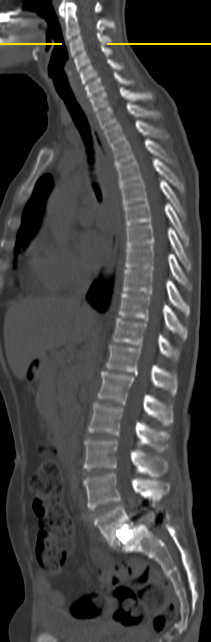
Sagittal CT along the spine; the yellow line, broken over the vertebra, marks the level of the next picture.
The line crosses the C3 vertebral body.
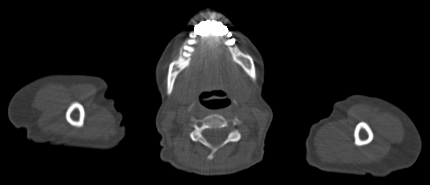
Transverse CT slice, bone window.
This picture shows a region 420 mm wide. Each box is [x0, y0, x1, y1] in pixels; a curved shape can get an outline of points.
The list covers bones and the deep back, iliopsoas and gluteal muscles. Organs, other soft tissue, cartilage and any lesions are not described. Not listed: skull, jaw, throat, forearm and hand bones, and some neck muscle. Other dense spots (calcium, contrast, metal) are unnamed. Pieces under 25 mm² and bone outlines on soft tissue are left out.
[{"structure": "C3 vertebra", "location": "outline 215,114 228,120 228,126 204,128 201,130 202,137 212,146 223,143 235,129 240,137 224,143 209,159 207,157 212,150 190,137 195,129 190,124 193,123 192,117 201,120 and [230, 117, 240, 125]"}, {"structure": "left humerus", "location": "[354, 121, 373, 146]"}, {"structure": "right humerus", "location": "[65, 101, 84, 127]"}]